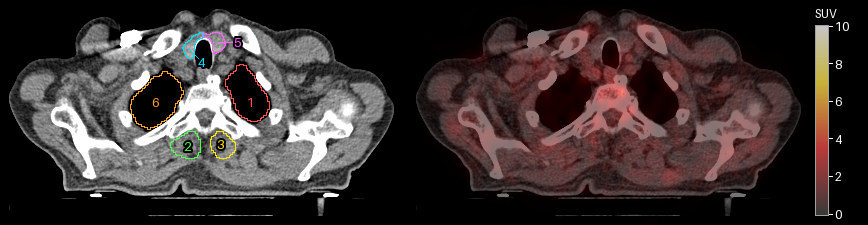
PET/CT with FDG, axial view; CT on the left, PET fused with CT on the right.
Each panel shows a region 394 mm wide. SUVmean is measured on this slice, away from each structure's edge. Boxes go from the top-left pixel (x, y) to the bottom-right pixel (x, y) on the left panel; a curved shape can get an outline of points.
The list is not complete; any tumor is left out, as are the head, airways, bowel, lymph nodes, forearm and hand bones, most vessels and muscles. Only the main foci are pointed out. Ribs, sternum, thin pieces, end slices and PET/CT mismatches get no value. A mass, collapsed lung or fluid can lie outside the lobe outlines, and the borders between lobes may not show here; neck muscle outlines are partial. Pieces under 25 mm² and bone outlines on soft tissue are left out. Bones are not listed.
The slice passes through the thoracic inlet.
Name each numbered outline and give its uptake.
1: left upper lobe, SUVmean 0.5
2: right deep back muscles, SUVmean 1.1
3: left deep back muscles, SUVmean 1.1
4: right thyroid lobe
5: left thyroid lobe, SUVmean 1.0
6: right upper lobe, SUVmean 0.6